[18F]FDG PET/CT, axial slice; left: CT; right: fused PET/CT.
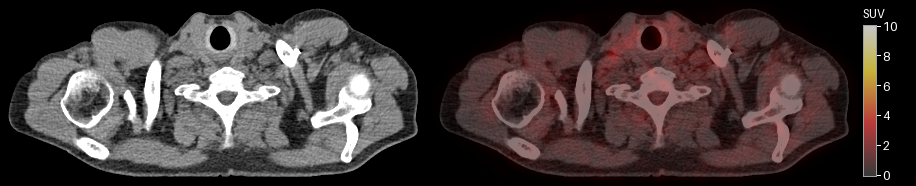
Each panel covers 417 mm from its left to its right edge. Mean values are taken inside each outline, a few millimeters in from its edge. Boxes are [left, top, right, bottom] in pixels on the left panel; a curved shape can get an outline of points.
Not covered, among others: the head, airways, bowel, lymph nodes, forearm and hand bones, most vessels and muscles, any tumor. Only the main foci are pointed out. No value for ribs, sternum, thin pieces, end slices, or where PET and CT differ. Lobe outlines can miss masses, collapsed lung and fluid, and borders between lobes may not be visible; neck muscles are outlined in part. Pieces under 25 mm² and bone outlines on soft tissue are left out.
Lower neck and top of the chest.
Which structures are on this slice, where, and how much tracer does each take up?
The left thyroid lobe is at [235, 36, 243, 58]. The right thyroid lobe is at [197, 39, 208, 62]. Left deep back muscles, [235, 107, 262, 139], SUVmean 0.8. Right deep back muscles [188, 108, 219, 139]: SUVmean 1.1. Left clavicle, [276, 40, 298, 69], SUVmean 1.2. Right clavicle, [145, 60, 160, 127], SUVmean 0.8. Left humerus at [341, 72, 370, 98]. Right humerus [61, 70, 113, 127]: SUVmean 0.6. The left scapula is at outline 341,91 359,99 370,98 369,108 352,119 358,136 348,161 341,158 347,141 345,126 338,122 314,126 311,121 316,112 335,107, SUVmean 1.1. Right scapula, [75, 137, 107, 159] and [124, 91, 139, 128], SUVmean 0.9. Vertebrae (parts of two levels) [209, 67, 244, 84] and outline 212,85 222,88 214,95 225,107 237,98 238,91 232,90 234,87 260,91 267,98 246,101 238,106 231,117 228,133 225,120 213,107 185,96 189,91 208,90: SUVmean 1.0. The right rib is at [175, 84, 198, 95]. Left rib at [258, 86, 279, 96].